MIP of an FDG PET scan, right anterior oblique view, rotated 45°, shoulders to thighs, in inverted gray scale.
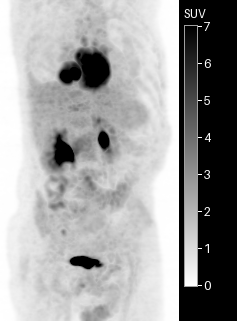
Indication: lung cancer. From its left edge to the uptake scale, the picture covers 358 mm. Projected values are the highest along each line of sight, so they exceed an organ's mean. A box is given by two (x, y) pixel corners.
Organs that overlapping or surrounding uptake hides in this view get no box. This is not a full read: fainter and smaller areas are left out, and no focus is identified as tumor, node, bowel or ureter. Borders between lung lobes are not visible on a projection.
Visible uptake, head to foot:
Spleen: (87, 88)-(150, 134); projected value about SUV 2.2
Left kidney: (86, 107)-(124, 168); peak over SUV 7, where the scale ends
Right kidney: (38, 119)-(77, 180); peak over SUV 7, where the scale ends
Urinary bladder: (68, 256)-(112, 272); peak over SUV 7, where the scale ends
There is a focus of increased uptake in the chest, right of the midline (peak over SUV 7, where the scale ends), at (56, 60)-(81, 86). Increased uptake in the chest, left of the midline covers (73, 43)-(112, 92) (peak over SUV 7, where the scale ends). Focal uptake in the chest, near the midline, at (80, 34)-(89, 46): peak SUV 3.8 in this picture.